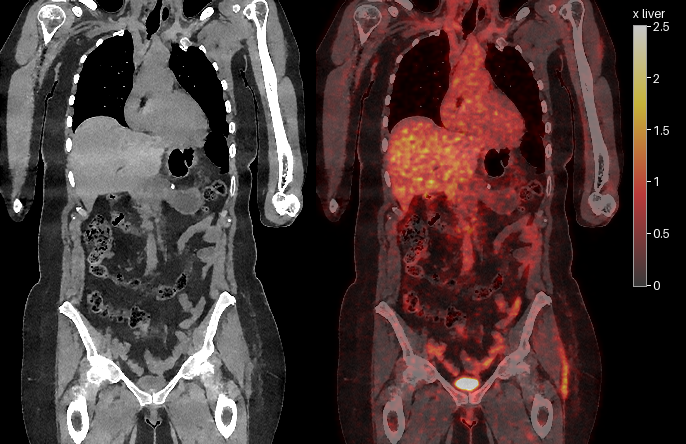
FDG PET/CT, coronal view; CT on the left, PET fused with CT on the right.
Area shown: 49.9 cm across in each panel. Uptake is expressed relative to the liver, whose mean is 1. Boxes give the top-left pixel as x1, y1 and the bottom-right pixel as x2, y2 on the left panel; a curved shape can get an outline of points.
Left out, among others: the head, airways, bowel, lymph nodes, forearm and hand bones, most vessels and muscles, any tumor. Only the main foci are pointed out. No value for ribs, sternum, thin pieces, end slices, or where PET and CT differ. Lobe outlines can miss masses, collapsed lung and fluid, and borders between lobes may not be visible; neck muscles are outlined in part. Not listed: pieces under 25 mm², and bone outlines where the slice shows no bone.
The plane lies in the front part of the trunk.
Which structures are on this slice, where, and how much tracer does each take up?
The bladder is at x1=137 y1=375 x2=165 y2=389, peak above the display maximum of 2.5 x liver. Liver x1=70 y1=116 x2=175 y2=209: mean uptake on this slice 1.0 times the whole liver's mean. Middle lobe of the right lung, x1=72 y1=84 x2=129 y2=128, about 0.1 x liver. Upper lobe of the left lung x1=170 y1=44 x2=228 y2=134: about 0.1 x liver. Upper lobe of the right lung x1=78 y1=30 x2=132 y2=88: about 0.1 x liver. Pancreas x1=129 y1=179 x2=171 y2=207: about 0.7 x liver. The stomach with its contents is at x1=166 y1=145 x2=197 y2=177 and x1=169 y1=186 x2=203 y2=213, about 0.3 x liver. Right lobe of the thyroid at x1=144 y1=0 x2=146 y2=3. The heart muscle is at outline 172,91 181,91 191,95 198,103 207,120 205,129 202,129 203,121 198,110 186,98 180,98 175,103 175,117 183,130 176,128 164,109 164,99, about 0.7 x liver. The right atrium is at x1=124 y1=89 x2=155 y2=129, about 0.8 x liver. Left ventricle x1=176 y1=99 x2=202 y2=130: about 0.8 x liver. Right ventricle x1=145 y1=86 x2=181 y2=138: about 0.8 x liver. Aorta, x1=137 y1=48 x2=169 y2=93 and x1=146 y1=233 x2=155 y2=265, about 0.9 x liver. Left iliac artery at x1=176 y1=331 x2=184 y2=339. The right iliac artery is at x1=112 y1=338 x2=116 y2=345. Right common iliac artery at x1=145 y1=270 x2=147 y2=274. The left external iliac or femoral vein is at x1=180 y1=340 x2=186 y2=353. Right external iliac or femoral vein at x1=112 y1=346 x2=118 y2=358. Pulmonary artery x1=158 y1=69 x2=172 y2=87: about 0.8 x liver. The left gluteus medius is at x1=223 y1=308 x2=244 y2=362, about 0.3 x liver. Right gluteus medius x1=57 y1=325 x2=69 y2=374: about 0.1 x liver. The left gluteus minimus is at x1=215 y1=316 x2=230 y2=365, about 0.4 x liver. Right gluteus minimus, x1=68 y1=319 x2=81 y2=363, about 0.1 x liver. Left iliopsoas muscle, outline 212,306 213,312 210,324 205,330 200,347 193,352 189,352 183,343 183,336 191,333 201,323 and x1=208 y1=383 x2=216 y2=400 and x1=216 y1=371 x2=221 y2=379, about 0.2 x liver. Right iliopsoas muscle x1=82 y1=318 x2=110 y2=358 and x1=88 y1=391 x2=91 y2=403: about 0.2 x liver. Left iliac bone, acetabulum and pubis, outline 225,290 234,296 234,300 218,316 215,333 211,338 213,350 210,354 203,355 199,360 199,372 197,374 192,375 191,378 178,378 166,394 163,402 160,404 154,403 153,394 170,382 189,356 203,348 205,335 217,300, about 0.3 x liver. Right pelvic bone outline 65,300 72,305 78,314 94,345 95,352 113,361 131,383 149,394 151,399 149,403 140,404 136,395 128,388 125,382 122,380 111,382 103,377 102,371 97,365 89,362 85,345 77,326 71,318 59,310 59,306: about 0.3 x liver. Left clavicle at x1=200 y1=6 x2=213 y2=19. Right clavicle at x1=81 y1=0 x2=95 y2=8. The left femur is at x1=214 y1=390 x2=236 y2=438 and x1=200 y1=360 x2=213 y2=377, about 0.2 x liver. Right femur x1=67 y1=365 x2=103 y2=443: about 0.2 x liver. Left humerus outline 251,0 265,0 267,4 265,42 273,64 274,74 276,75 278,108 288,145 290,146 291,179 283,190 287,194 287,202 279,207 273,202 273,196 278,189 279,177 277,139 275,138 271,110 264,83 263,66 259,57 257,26 255,21 244,13 245,5: about 0.1 x liver. Right humerus, x1=37 y1=1 x2=64 y2=42 and x1=14 y1=199 x2=20 y2=210, about 0.2 x liver. The left scapula is at x1=233 y1=4 x2=239 y2=10. Right scapula at x1=71 y1=4 x2=80 y2=14 and x1=48 y1=0 x2=62 y2=3. Right ribs at x1=112 y1=30 x2=122 y2=35 and x1=96 y1=39 x2=102 y2=45 and x1=81 y1=55 x2=85 y2=62 and x1=74 y1=74 x2=78 y2=83 and x1=70 y1=95 x2=73 y2=104 and x1=68 y1=116 x2=71 y2=125 and x1=67 y1=139 x2=70 y2=152 and x1=68 y1=171 x2=73 y2=185. The left ribs are at x1=180 y1=36 x2=189 y2=50 and x1=199 y1=46 x2=205 y2=53 and x1=212 y1=63 x2=217 y2=69 and x1=220 y1=80 x2=226 y2=89 and x1=225 y1=100 x2=229 y2=112 and x1=228 y1=123 x2=233 y2=133 and x1=229 y1=145 x2=234 y2=157 and x1=230 y1=176 x2=234 y2=195.